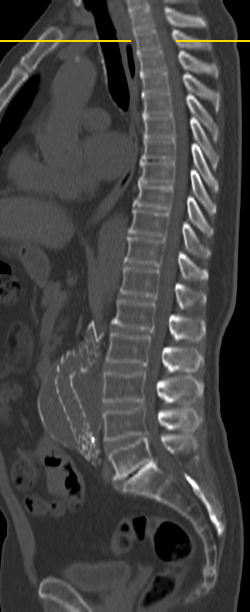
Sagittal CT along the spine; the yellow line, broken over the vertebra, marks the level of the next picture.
The slice is at T2.
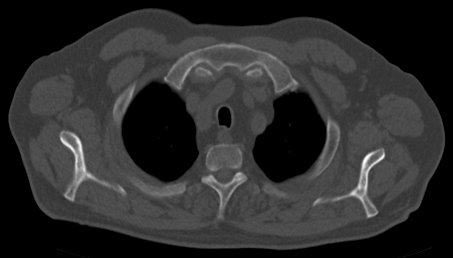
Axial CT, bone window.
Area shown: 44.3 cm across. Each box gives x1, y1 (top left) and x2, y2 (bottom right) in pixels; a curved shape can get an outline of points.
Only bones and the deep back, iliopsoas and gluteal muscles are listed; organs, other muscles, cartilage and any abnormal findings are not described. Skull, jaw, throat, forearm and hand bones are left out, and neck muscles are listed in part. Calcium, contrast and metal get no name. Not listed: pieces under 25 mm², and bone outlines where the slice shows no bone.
[{"structure": "T2 vertebra", "location": "x1=205 y1=145 x2=241 y2=171 and outline 238,172 246,177 246,181 230,192 221,217 218,217 219,194 201,179 212,175 224,185"}, {"structure": "left 1st rib", "location": "x1=273 y1=57 x2=297 y2=93"}, {"structure": "left 2nd rib", "location": "outline 329,120 339,129 339,140 328,165 317,176 310,177 317,169 318,160 326,145"}, {"structure": "left 3rd rib", "location": "x1=272 y1=189 x2=285 y2=196"}, {"structure": "right 1st rib", "location": "x1=164 y1=55 x2=188 y2=89"}, {"structure": "right 2nd rib", "location": "x1=113 y1=86 x2=134 y2=126"}, {"structure": "right 3rd rib", "location": "x1=133 y1=181 x2=184 y2=196"}, {"structure": "sternum", "location": "x1=195 y1=44 x2=264 y2=71"}, {"structure": "left clavicle", "location": "x1=244 y1=67 x2=264 y2=78"}, {"structure": "right clavicle", "location": "x1=193 y1=66 x2=212 y2=77"}, {"structure": "left scapula", "location": "outline 379,148 383,149 384,157 368,175 369,196 377,210 374,215 367,216 362,203 354,196 313,206 318,197 338,196 352,188 357,182 363,157"}, {"structure": "right scapula", "location": "outline 63,130 74,132 80,138 89,169 101,179 119,185 125,194 86,179 77,187 72,200 64,195 74,158 60,141"}, {"structure": "left deep back muscles", "location": "x1=230 y1=189 x2=265 y2=219"}, {"structure": "right deep back muscles", "location": "x1=181 y1=187 x2=217 y2=217"}]